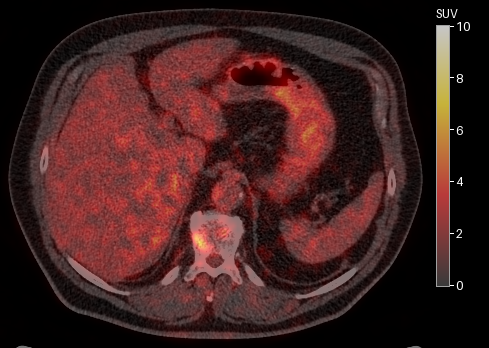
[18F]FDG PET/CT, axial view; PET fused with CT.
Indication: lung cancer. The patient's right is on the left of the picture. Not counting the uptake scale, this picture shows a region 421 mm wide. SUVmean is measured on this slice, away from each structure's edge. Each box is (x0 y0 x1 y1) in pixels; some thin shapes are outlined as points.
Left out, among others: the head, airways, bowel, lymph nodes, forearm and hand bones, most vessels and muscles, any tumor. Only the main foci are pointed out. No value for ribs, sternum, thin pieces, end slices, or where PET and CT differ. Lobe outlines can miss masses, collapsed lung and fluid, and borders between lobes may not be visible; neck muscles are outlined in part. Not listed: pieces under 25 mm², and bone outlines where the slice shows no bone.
Abdomen.
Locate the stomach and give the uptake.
At (211 57 335 193); SUVmean about 2.7; in or next to it: peak SUV 5.4 in this picture.
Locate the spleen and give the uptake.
At (280 173 382 262); SUVmean about 2.0, similar to the liver.
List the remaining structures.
Right ribs: (40 147 47 172) and outline 68,256 75,260 80,267 102,280 108,287 127,293 105,289 86,278 72,266 68,261 and (160 268 178 284)
Left ribs: (388 168 395 193) and (245 266 264 286) and outline 353,268 356,268 355,272 349,278 340,282 338,286 315,295 297,298 297,294 305,296 313,293
Inferior vena cava: (180 160 198 175)
Aorta: (211 179 242 209); SUVmean about 2.2, similar to the liver
Vertebra: (185 211 244 282); SUVmean about 2.0 away from the focus
Left deep back muscles: (217 279 284 318); SUVmean about 0.8
Right deep back muscles: (139 276 207 315); SUVmean about 1.0
Portal and splenic vein: (162 116 173 129) and (317 216 324 222)
Liver: (48 37 238 279); SUVmean about 2.3 away from the focus
A focus of increased uptake lies in the spine, at (193 233 207 249); peak SUV 6.9 in this picture. A focus of increased uptake lies in the liver, at (171 174 177 192); peak SUV 5.0 in this picture.